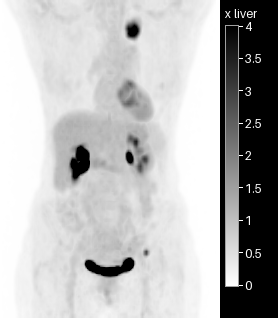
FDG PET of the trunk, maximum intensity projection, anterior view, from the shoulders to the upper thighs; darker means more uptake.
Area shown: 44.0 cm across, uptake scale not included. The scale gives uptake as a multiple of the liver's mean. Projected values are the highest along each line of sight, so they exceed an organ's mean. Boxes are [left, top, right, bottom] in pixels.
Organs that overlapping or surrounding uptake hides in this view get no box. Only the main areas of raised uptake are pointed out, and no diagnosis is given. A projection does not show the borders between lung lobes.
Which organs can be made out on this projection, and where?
[{"structure": "heart", "location": "[90, 69, 151, 120]", "uptake": "peak uptake 2.5 times the liver's mean"}, {"structure": "liver", "location": "[52, 109, 139, 190]", "uptake": "projected value about 1.1 x the liver's mean"}, {"structure": "left kidney", "location": "[123, 124, 154, 178]", "uptake": "peak above 4 times the liver's mean, the top of the scale"}, {"structure": "right kidney", "location": "[61, 144, 89, 185]", "uptake": "peak above 4 times the liver's mean, the top of the scale"}, {"structure": "urinary bladder", "location": "[83, 257, 135, 278]", "uptake": "peak above 4 times the liver's mean, the top of the scale"}]
There is a focus of increased uptake in the left lung field, in or next to the left upper lobe (peak above 4 times the liver's mean, the top of the scale), at [124, 19, 141, 40].